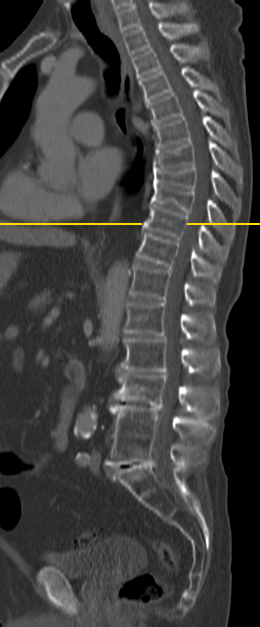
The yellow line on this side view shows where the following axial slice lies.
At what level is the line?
The line runs through the body of T10.
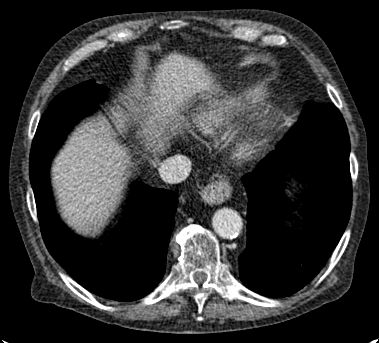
Transverse CT slice, soft-tissue window.
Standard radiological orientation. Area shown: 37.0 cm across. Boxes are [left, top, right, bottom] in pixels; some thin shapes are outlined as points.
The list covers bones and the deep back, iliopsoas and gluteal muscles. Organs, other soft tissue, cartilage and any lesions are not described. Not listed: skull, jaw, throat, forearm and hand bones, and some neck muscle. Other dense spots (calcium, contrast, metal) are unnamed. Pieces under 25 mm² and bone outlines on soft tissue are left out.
Part of T9: [194, 292, 208, 311]. T10 vertebra: [171, 227, 231, 299]. Left 7th rib: [328, 85, 341, 110]. Left 8th rib: [349, 152, 356, 185]. Left 9th rib: outline 348,231 347,244 338,261 334,263 327,275 315,285 328,270 335,248 339,245 345,232. The left 10th rib is at outline 224,271 244,288 263,299 273,300 276,304 254,304 236,297 223,280. The right 7th rib is at [28, 111, 39, 139]. The right 8th rib is at [28, 189, 36, 221]. The right 9th rib is at outline 61,274 85,289 100,305 108,306 113,310 97,307 81,298 66,284. Right 10th rib: [144, 275, 176, 303]. Left deep back muscles: [205, 297, 261, 319]. Right deep back muscles: [145, 297, 191, 316].